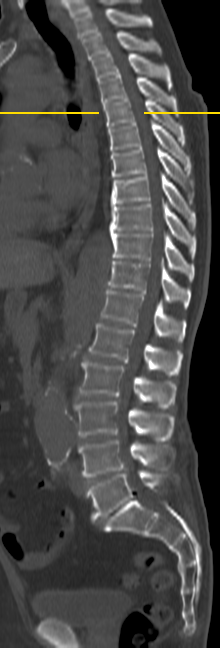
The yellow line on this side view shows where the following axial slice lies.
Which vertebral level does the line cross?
The slice is at T5.
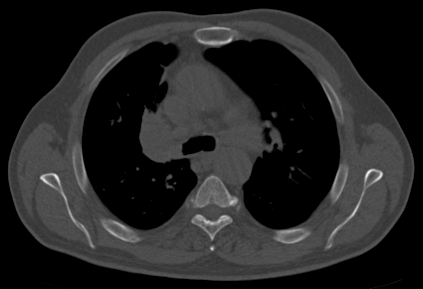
CT, axial slice, bone window.
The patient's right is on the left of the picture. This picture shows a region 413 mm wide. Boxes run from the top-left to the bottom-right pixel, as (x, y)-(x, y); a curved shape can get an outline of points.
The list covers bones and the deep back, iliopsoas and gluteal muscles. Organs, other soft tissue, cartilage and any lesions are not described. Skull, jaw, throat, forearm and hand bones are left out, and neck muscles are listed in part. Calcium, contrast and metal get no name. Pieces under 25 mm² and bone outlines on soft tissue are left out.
The T5 vertebra is at (194, 175)-(232, 208) and (191, 215)-(232, 239). Left 3rd rib: outline (321, 78) (328, 82) (337, 96) (343, 121) (339, 121) (335, 117) (332, 104) (322, 88). Left 4th rib at (330, 165)-(346, 203). The left 5th rib is at (273, 229)-(309, 243). Left 6th rib at (234, 203)-(239, 213). Right 3rd rib at (90, 52)-(124, 89). Right 4th rib: (73, 144)-(86, 194). Right 5th rib at (102, 219)-(140, 241). The right 6th rib is at (186, 201)-(191, 211). The sternum is at (194, 26)-(233, 45). The left scapula is at outline (371, 168) (380, 170) (381, 177) (365, 190) (353, 216) (335, 233) (330, 246) (326, 247) (331, 233) (356, 206) (363, 189) (365, 173). Right scapula: outline (45, 173) (55, 173) (58, 176) (69, 209) (73, 217) (88, 232) (92, 246) (85, 233) (72, 221) (62, 195) (40, 178). Left deep back muscles at (218, 229)-(254, 255). The right deep back muscles are at (170, 227)-(206, 252).